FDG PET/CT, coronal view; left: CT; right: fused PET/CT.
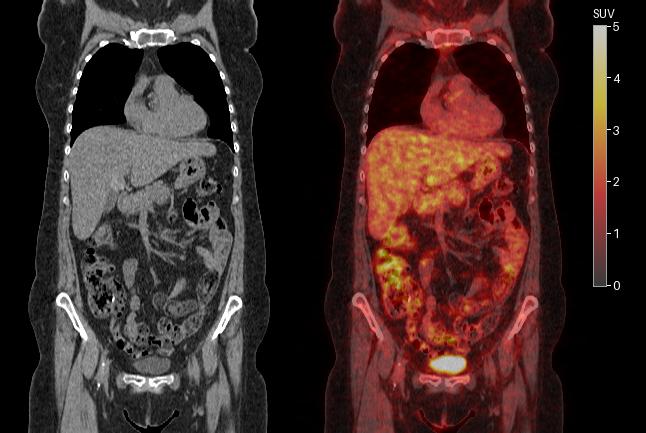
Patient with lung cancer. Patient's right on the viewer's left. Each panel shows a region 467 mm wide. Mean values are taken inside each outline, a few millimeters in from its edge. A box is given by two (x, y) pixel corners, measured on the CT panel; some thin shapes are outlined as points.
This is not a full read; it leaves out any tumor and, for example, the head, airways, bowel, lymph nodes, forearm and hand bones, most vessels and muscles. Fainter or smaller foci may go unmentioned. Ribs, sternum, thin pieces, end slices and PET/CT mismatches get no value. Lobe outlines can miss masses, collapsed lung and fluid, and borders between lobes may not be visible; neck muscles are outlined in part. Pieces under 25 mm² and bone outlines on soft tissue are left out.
The plane lies in the front part of the trunk.
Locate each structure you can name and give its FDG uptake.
Bladder, (134, 358)-(169, 374), peak above the display maximum of SUV 5. The gallbladder is at (104, 191)-(115, 211), mean SUV 2.3. The liver is at (68, 126)-(214, 239), mean SUV 2.4. Lower lobe of the left lung: (224, 141)-(232, 147). Lower lobe of the right lung at (70, 129)-(83, 143). The middle lobe of the right lung is at (71, 90)-(129, 132), mean SUV 0.4. The upper lobe of the left lung is at (158, 43)-(231, 140), mean SUV 0.4. The upper lobe of the right lung is at (78, 45)-(142, 89), mean SUV 0.3. The pancreas is at (127, 182)-(169, 213), mean SUV 2.4. Stomach with its contents (174, 156)-(204, 188): mean SUV 2.2. Heart muscle, (164, 94)-(206, 136), mean SUV 1.6. Right atrium (123, 86)-(147, 130): mean SUV 1.6. Left ventricle (176, 101)-(203, 130): mean SUV 1.6. Right ventricle, (146, 82)-(178, 138), mean SUV 1.8. The left external iliac or femoral artery is at (191, 354)-(199, 378). The right external iliac or femoral artery is at (96, 349)-(107, 381). The left external iliac or femoral vein is at (188, 362)-(192, 376). Right external iliac or femoral vein at (102, 358)-(109, 380). Portal or splenic vein: (123, 169)-(129, 173). Pulmonary artery, (155, 75)-(173, 83), mean SUV 1.4. Left gluteus minimus: (228, 319)-(234, 327). Right gluteus minimus at (63, 311)-(70, 333). Left iliopsoas muscle, (202, 315)-(220, 374), mean SUV 1.1. The right iliopsoas muscle is at (80, 322)-(98, 376), mean SUV 1.0. Left iliac bone outline (233, 294) (238, 296) (241, 305) (230, 315) (222, 331) (214, 336) (227, 302): mean SUV 1.5. The left pubic bone near the pubic tubercle is at (149, 375)-(173, 387), mean SUV 1.6. Right iliac bone, outline (60, 292) (67, 294) (83, 328) (84, 338) (80, 336) (80, 332) (74, 327) (65, 309) (57, 305) (56, 298), mean SUV 1.4. Right pubic bone near the pubic tubercle (123, 375)-(143, 387): mean SUV 1.5. Sternum at (134, 28)-(168, 48). Right ribs at (99, 41)-(107, 46) and (85, 54)-(90, 61) and (77, 71)-(81, 78) and (73, 88)-(76, 95) and (68, 105)-(72, 111) and (66, 124)-(70, 132) and (65, 146)-(68, 153) and (64, 171)-(67, 179). The left ribs are at (191, 39)-(199, 44) and (209, 54)-(214, 61) and (219, 73)-(223, 80) and (224, 86)-(228, 93) and (228, 105)-(232, 111) and (231, 122)-(234, 132) and (233, 142)-(237, 151) and (233, 167)-(236, 175).
There is also increased uptake at (88, 262)-(93, 267), (83, 251)-(87, 254) and (96, 277)-(98, 280) (brightest of these: SUV up to 4.6 here), outside the named organs.